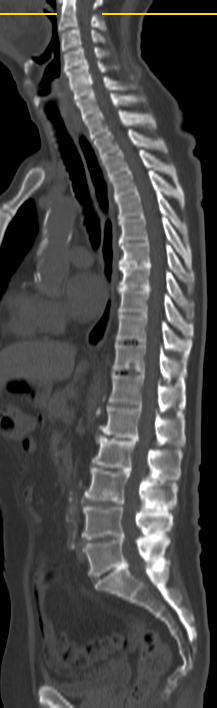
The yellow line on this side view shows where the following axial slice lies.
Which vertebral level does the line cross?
The slice is at C2.
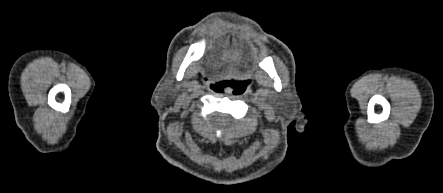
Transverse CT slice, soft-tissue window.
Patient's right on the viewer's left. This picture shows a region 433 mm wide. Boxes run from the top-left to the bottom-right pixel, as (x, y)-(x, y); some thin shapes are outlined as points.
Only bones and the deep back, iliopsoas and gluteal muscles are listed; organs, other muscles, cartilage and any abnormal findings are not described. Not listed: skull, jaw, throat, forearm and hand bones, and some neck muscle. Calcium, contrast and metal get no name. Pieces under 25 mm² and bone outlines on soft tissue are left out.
On this slice:
- C2: (202, 95)-(247, 117)
- Left humerus: (368, 94)-(390, 122)
- Right humerus: (48, 83)-(70, 112)